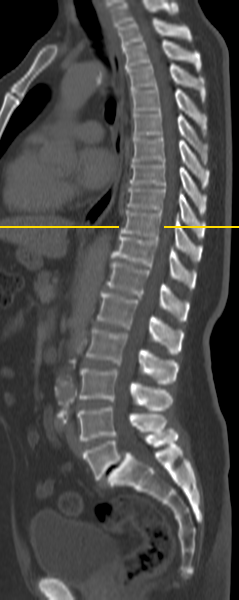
The yellow line on this side view shows where the following axial slice lies.
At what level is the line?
The line crosses the T10 vertebral body.
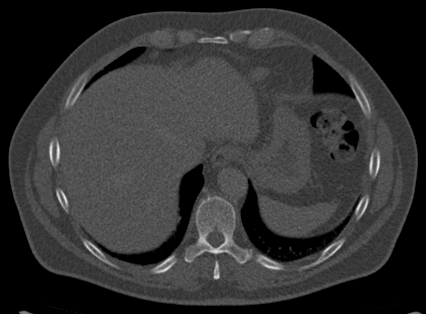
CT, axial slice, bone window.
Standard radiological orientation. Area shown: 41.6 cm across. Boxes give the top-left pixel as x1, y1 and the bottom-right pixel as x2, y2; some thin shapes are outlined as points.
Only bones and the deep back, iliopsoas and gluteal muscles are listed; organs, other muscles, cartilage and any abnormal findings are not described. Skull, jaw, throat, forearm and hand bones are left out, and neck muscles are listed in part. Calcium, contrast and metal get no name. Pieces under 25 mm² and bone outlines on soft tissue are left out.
Part of T9: x1=214 y1=260 x2=219 y2=279. The T10 vertebra is at x1=184 y1=197 x2=246 y2=262. The left 6th rib is at x1=350 y1=77 x2=370 y2=117. Left 7th rib: x1=370 y1=149 x2=379 y2=179. Left 8th rib: x1=356 y1=195 x2=367 y2=220. Left 9th rib at x1=299 y1=240 x2=342 y2=270. Left 10th rib at x1=247 y1=250 x2=282 y2=268. Right 6th rib: x1=65 y1=74 x2=85 y2=110. Right 7th rib at x1=49 y1=138 x2=59 y2=168. Right 8th rib: x1=57 y1=189 x2=68 y2=213. The right 9th rib is at x1=83 y1=240 x2=119 y2=268. Right 10th rib at x1=152 y1=254 x2=176 y2=273. Sternum at x1=200 y1=36 x2=227 y2=43. Left deep back muscles: x1=220 y1=257 x2=270 y2=285. Right deep back muscles: x1=166 y1=257 x2=212 y2=284.